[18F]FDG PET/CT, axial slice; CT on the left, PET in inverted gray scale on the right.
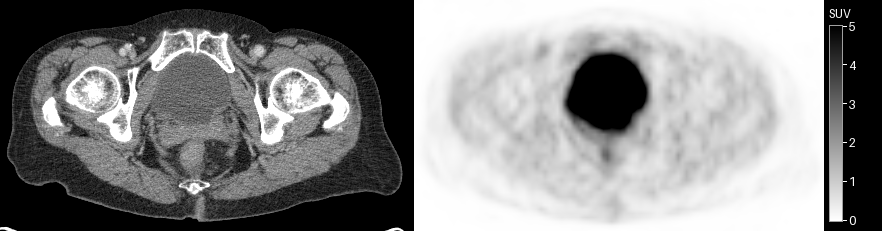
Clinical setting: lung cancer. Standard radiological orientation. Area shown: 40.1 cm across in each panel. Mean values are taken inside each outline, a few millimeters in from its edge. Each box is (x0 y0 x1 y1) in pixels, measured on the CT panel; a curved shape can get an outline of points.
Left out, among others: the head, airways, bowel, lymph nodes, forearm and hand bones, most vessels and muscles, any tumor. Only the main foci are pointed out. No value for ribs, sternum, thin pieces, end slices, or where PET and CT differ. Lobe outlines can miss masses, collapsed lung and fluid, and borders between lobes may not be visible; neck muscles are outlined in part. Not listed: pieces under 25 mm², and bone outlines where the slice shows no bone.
Pelvis.
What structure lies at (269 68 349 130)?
Left femur, SUVmean 0.8.
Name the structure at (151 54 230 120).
Urinary bladder, peak above SUV 5, the top of the scale.
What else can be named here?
Left femoral artery: (255 46 263 55)
Left gluteus maximus: (217 129 354 198); SUVmean 0.9
Right iliopsoas: (89 46 117 63); SUVmean 0.9
Left acetabulum and ischium: (254 95 293 143); SUVmean 1.0
Right gluteus medius: (37 86 43 101)
Right femur: (63 66 120 114) and (42 96 64 127); SUVmean 0.7
Right gluteus maximus: outline 49,133 99,142 154,170 168,179 174,197 169,202 158,202 109,182 87,168 68,149 50,141 47,138; SUVmean 0.9
Right femoral artery: (120 44 129 55)
Left femoral vein: (250 50 256 55)
Coccyx or lowest sacrum: (186 181 206 192)
Right acetabulum and ischium: outline 132,69 137,71 134,79 136,98 129,116 131,137 120,141 112,137 109,127 98,118 116,106 120,99 121,102 127,101 130,94 127,72; SUVmean 1.1
Left iliopsoas: (267 47 299 69); SUVmean 0.9
Left pubic bone: (197 32 234 72); SUVmean 1.6
Right pubic bone: (150 30 193 71); SUVmean 1.7